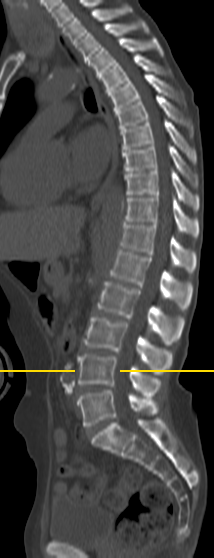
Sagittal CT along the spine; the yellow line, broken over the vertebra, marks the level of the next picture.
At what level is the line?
The line runs through the body of L4.
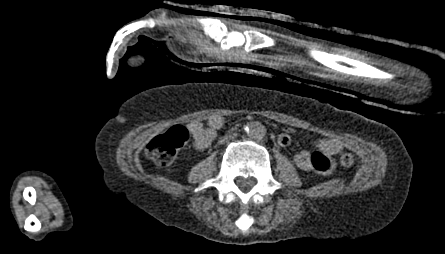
CT, axial slice, soft-tissue window.
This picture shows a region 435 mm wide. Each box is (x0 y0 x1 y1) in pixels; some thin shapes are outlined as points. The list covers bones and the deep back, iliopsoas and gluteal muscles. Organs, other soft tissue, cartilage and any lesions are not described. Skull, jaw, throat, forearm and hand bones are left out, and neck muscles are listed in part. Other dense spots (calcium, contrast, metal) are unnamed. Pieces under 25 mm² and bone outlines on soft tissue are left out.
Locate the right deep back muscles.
At (189 191 237 233).
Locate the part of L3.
At (237 214 253 229) and (254 196 262 201) and (228 194 233 201).
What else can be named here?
Left deep back muscles: (254 194 302 230)
Left psoas: (274 153 299 184)
Right psoas: (189 153 216 181)
L4 vertebra: (195 142 279 203)